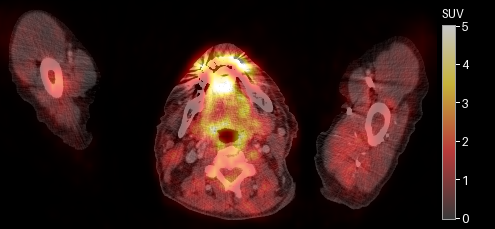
18F-FDG PET/CT, axial view; fused image.
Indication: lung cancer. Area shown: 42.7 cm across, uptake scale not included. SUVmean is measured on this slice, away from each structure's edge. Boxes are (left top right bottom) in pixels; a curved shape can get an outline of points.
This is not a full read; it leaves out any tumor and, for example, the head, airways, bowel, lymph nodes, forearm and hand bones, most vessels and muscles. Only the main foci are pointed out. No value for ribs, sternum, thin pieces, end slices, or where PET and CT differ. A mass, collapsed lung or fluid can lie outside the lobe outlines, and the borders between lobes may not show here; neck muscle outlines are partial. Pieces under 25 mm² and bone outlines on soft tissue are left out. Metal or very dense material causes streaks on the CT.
Level of the middle cervical spine.
[{"structure": "left humerus", "location": "(365 100 389 147)", "uptake": "SUVmean 1.1"}, {"structure": "right humerus", "location": "(40 56 62 97)", "uptake": "SUVmean 1.7"}, {"structure": "cervical vertebrae (parts of two levels)", "location": "(221 145 237 154) and outline 218,152 226,159 235,158 242,152 243,161 254,167 254,172 240,181 239,197 232,189 226,188 217,175 206,174 207,165 216,164"}]
An area of increased uptake lies at the level of the middle of the neck, near the midline, in front of the spine, covering (193 52 258 157); peak above SUV 5, the top of the scale. A focus of increased uptake lies at the level of the middle of the neck, left of the midline, beside the spine, at (250 152 256 157); peak SUV 2.8 in this picture.